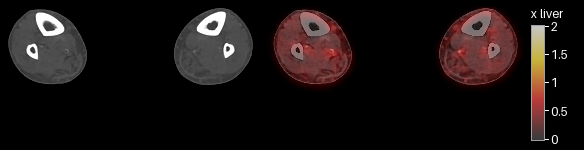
[18F]FDG PET/CT, axial view (bone window); left: CT; right: fused PET/CT.
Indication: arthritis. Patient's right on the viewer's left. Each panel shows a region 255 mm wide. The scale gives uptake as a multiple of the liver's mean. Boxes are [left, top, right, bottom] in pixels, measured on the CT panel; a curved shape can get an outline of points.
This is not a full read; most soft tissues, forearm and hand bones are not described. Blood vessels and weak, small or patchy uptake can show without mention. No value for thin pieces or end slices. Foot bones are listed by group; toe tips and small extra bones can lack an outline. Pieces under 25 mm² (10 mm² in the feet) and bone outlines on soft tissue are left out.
Lower legs.
Anatomy and uptake:
- Left fibula: [223, 43, 235, 57]
- Right fibula: [25, 43, 38, 59]
- Left tibia: [196, 10, 225, 36]; mean uptake 0.1 times the liver's
- Right tibia: [34, 12, 64, 36]; mean uptake 0.1 times the liver's